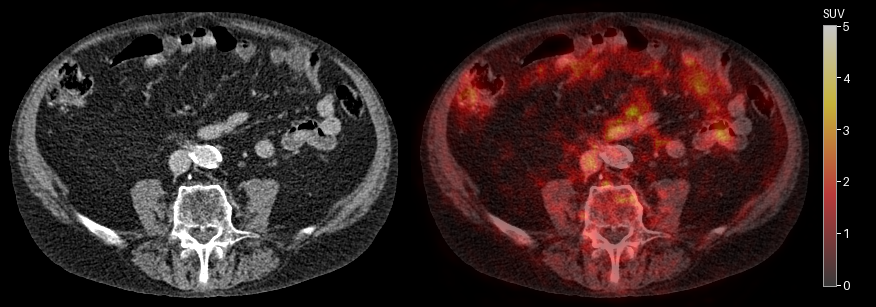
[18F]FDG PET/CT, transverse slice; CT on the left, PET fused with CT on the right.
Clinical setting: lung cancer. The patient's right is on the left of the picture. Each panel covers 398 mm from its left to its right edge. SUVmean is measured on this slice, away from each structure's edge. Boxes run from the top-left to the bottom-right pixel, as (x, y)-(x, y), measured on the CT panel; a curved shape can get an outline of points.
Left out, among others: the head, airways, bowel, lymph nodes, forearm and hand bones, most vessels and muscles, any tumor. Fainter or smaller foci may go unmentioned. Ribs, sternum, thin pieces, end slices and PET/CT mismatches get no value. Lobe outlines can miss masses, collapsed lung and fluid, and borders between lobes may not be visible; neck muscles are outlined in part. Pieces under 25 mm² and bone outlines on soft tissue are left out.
Level of the iliac crests.
[{"structure": "aorta", "location": "(195, 144)-(218, 167)", "uptake": "SUVmean 1.5"}, {"structure": "inferior vena cava", "location": "(168, 151)-(191, 174)", "uptake": "SUVmean 2.3"}, {"structure": "left deep back muscles", "location": "(212, 243)-(275, 287)", "uptake": "SUVmean 0.7"}, {"structure": "right deep back muscles", "location": "(135, 245)-(198, 287)", "uptake": "SUVmean 0.7"}, {"structure": "left psoas", "location": "(244, 178)-(275, 227)", "uptake": "SUVmean 1.0"}, {"structure": "right psoas", "location": "(135, 180)-(163, 228)", "uptake": "SUVmean 1.1"}, {"structure": "left ilium", "location": "(298, 226)-(315, 234)"}, {"structure": "right ilium", "location": "outline (75, 211) (117, 232) (123, 242) (118, 245) (108, 244) (85, 227)"}, {"structure": "vertebrae (parts of two levels)", "location": "outline (198, 184) (218, 186) (231, 206) (229, 219) (232, 227) (257, 235) (242, 237) (232, 244) (228, 242) (226, 247) (215, 245) (207, 257) (206, 282) (199, 280) (201, 260) (198, 252) (194, 248) (182, 247) (181, 238) (172, 234) (175, 228) (173, 206) (179, 188) and (216, 248)-(221, 254) and (182, 251)-(186, 256)", "uptake": "SUVmean 1.5"}]